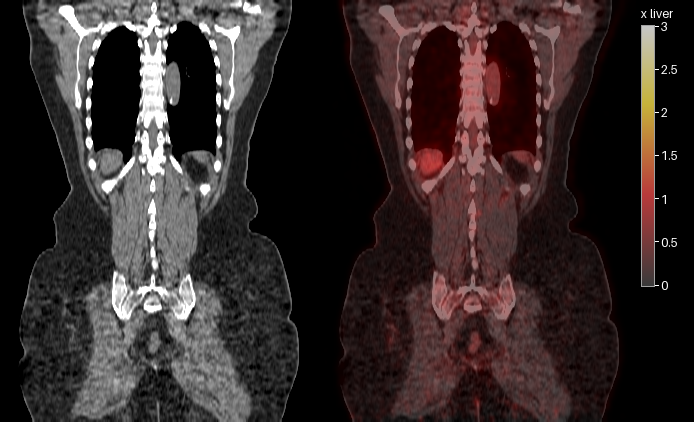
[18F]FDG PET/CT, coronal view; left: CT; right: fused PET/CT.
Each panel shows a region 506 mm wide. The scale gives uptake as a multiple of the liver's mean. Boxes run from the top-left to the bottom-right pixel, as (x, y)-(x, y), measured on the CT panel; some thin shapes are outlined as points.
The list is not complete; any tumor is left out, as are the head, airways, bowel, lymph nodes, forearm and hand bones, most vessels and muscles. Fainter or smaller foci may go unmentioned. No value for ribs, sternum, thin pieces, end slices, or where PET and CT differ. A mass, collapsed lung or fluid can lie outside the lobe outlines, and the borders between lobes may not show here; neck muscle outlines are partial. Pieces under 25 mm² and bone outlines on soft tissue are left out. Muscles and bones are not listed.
The plane lies in the back part of the trunk.
On this slice:
Liver: (99, 150)-(121, 174)
Left lower lobe: (166, 44)-(215, 158); mean uptake 0.3 times the liver's
Right lower lobe: (92, 56)-(140, 162); mean uptake 0.3 times the liver's
Left upper lobe: (168, 22)-(212, 58); mean uptake 0.3 times the liver's
Right upper lobe: (94, 25)-(138, 68); mean uptake 0.3 times the liver's
Spleen: (191, 150)-(208, 162)
Aorta: (165, 63)-(180, 105); mean uptake 0.6 times the liver's